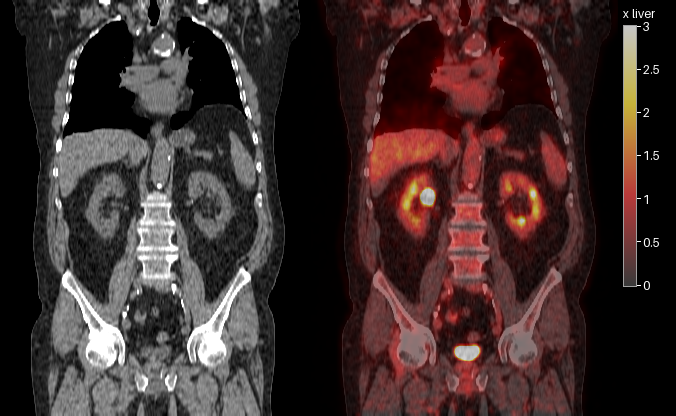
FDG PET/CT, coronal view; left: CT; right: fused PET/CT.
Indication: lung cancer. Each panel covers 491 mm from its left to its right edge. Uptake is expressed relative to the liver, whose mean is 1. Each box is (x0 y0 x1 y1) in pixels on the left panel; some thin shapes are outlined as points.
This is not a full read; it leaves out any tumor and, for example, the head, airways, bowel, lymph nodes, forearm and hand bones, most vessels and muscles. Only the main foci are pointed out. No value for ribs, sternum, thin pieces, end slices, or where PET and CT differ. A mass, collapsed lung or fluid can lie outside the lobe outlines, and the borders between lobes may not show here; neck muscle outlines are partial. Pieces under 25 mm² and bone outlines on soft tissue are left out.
The plane lies in the middle of the trunk.
| Structure | Location | Uptake |
|---|---|---|
| right adrenal gland | (124 160 129 168) | - |
| urinary bladder | (141 347 170 359) | peak above 3 times the liver's mean, the top of the scale |
| left kidney | (188 172 232 237) | mean uptake 1.4 times the liver's |
| right kidney | (86 175 125 237) | mean uptake 1.7 times the liver's |
| liver | (59 128 130 196) and (143 141 146 155) | here 1.1 times the whole liver's mean |
| left lower lobe | (194 94 242 108) and (171 113 190 127) | - |
| right lower lobe | (64 94 133 133) and (137 122 147 133) | mean uptake 0.4 times the liver's |
| right middle lobe | (71 81 129 102) | mean uptake 0.3 times the liver's |
| left upper lobe | (177 19 237 99) | mean uptake 0.3 times the liver's |
| right upper lobe | (73 22 132 90) | mean uptake 0.2 times the liver's |
| pancreas | (204 153 211 159) | - |
| spleen | (229 131 254 184) | mean uptake 0.8 times the liver's |
| stomach | (173 128 195 146) | mean uptake 0.8 times the liver's |
| left thyroid lobe | (160 6 168 21) | - |
| right thyroid lobe | (139 9 146 18) | - |
| left atrium | (141 81 177 112) | mean uptake 0.8 times the liver's |
| aorta | (151 141 169 184) and (154 38 172 52) | mean uptake 0.8 times the liver's |
| left iliac artery | outline 171,285 176,285 183,294 190,316 189,324 185,321 185,313 179,294 173,293 | - |
| right iliac artery | (130 288 137 299) and (122 307 127 318) | - |
| left iliac vein | (155 282 170 293) | - |
| left external iliac vein | (182 322 189 334) | - |
| right iliac vein | (122 319 129 331) and (133 278 140 287) | - |
| inferior vena cava | (129 134 143 165) | mean uptake 0.7 times the liver's |
| portal and splenic vein | (193 150 207 155) | - |
| pulmonary artery | (125 66 158 83) and (161 59 178 71) | mean uptake 0.8 times the liver's |
| left gluteus medius | (239 285 255 337) | mean uptake 0.3 times the liver's |
| right gluteus medius | (51 297 70 343) | mean uptake 0.4 times the liver's |
| left gluteus minimus | (228 297 242 343) | mean uptake 0.3 times the liver's |
| right gluteus minimus | (67 294 82 337) | mean uptake 0.3 times the liver's |
| left iliopsoas | outline 179,225 183,231 187,252 198,269 201,278 205,303 211,303 212,300 216,300 221,291 229,284 231,278 233,278 225,299 214,310 206,324 199,324 198,327 193,324 191,310 182,290 180,247 176,240 176,231 and (218 353 232 381) | mean uptake 0.3 times the liver's |
| right iliopsoas | outline 130,225 135,228 136,241 132,281 119,310 118,318 113,327 110,327 92,309 82,293 82,288 84,291 88,291 95,300 99,300 100,303 106,302 114,269 125,255 127,231 and (85 369 95 384) | mean uptake 0.3 times the liver's |
| left ilium and acetabulum | outline 240,269 244,269 250,275 249,281 243,284 234,294 228,315 224,319 221,328 220,337 210,337 198,352 196,349 195,359 191,362 188,356 187,344 194,328 206,325 215,315 234,284 237,272 | mean uptake 0.3 times the liver's |
| left pubic bone | (165 375 176 390) | - |
| right ilium and acetabulum | outline 65,272 71,272 75,284 96,315 106,325 110,325 111,328 117,328 124,341 124,362 119,362 118,353 114,352 107,343 93,343 92,338 89,337 89,325 85,321 80,303 74,294 62,284 62,275 | mean uptake 0.5 times the liver's |
| right pubic bone | (135 375 147 390) | mean uptake 0.3 times the liver's |
| left clavicle | (199 0 206 2) | - |
| right clavicle | (100 0 109 5) | - |
| left femur | (198 338 225 365) | mean uptake 0.2 times the liver's |
| right femur | (86 338 115 365) | mean uptake 0.2 times the liver's |
| vertebrae (parts of four levels) | (148 194 163 199) and (140 203 173 224) and (138 228 176 249) and (138 256 176 277) | mean uptake 0.9 times the liver's |
| right ribs | (112 16 119 21) and (90 28 97 37) and (76 47 82 52) and (70 59 75 68) and (69 75 73 83) and (66 94 70 102) and (62 113 67 124) and (56 141 61 152) and (53 169 57 177) and (56 197 61 205) | - |
| left ribs | (192 19 203 24) and (213 31 220 37) and (226 44 232 52) and (232 59 236 68) and (237 78 241 83) and (240 91 244 102) and (245 106 250 118) and (253 134 257 143) and (257 163 261 171) | - |
On PET there is increased uptake at (207 216 214 224), (219 191 225 199) and (223 206 226 215), in or next to the left kidney (brightest of these: peak above 3 times the liver's mean, the top of the scale). Increased uptake in or close to the right kidney lies at (93 197 98 209), (99 185 105 196) and (109 188 124 205); highest among them: peak above 3 times the liver's mean, the top of the scale.